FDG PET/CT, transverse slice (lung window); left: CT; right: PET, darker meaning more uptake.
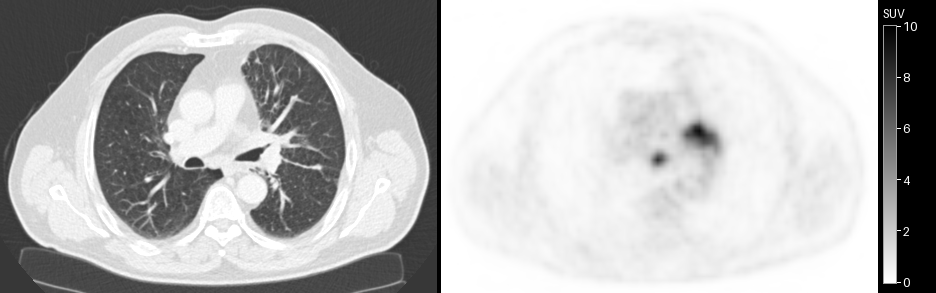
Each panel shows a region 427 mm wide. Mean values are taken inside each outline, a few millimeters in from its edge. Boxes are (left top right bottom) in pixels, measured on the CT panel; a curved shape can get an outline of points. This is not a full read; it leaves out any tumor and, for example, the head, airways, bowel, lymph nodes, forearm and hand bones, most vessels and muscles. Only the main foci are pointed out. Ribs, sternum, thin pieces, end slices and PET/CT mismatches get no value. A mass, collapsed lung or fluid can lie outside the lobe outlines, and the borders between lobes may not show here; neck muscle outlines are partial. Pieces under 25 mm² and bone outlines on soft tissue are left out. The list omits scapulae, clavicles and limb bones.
The slice passes through the chest.
Left lower lobe (249 160 339 238): SUVmean 0.4. The right lower lobe is at outline 205,168 219,169 221,178 208,186 192,221 176,235 166,238 179,216 185,172, SUVmean 0.6. The left upper lobe is at (242 45 344 170), SUVmean 0.5. Right upper lobe, (94 52 204 239), SUVmean 0.3. Aorta (179 91 213 122) and (237 174 265 204): SUVmean 1.5. Pulmonary artery (176 83 244 154) and (271 151 279 165): SUVmean 1.5. Left deep back muscles (228 239 267 261): SUVmean 0.7. The right deep back muscles are at (182 239 216 262), SUVmean 0.8. The sternum is at (195 33 225 46). Vertebrae (parts of three levels), (203 186 239 219) and (229 225 238 230) and (208 226 215 230) and (205 228 241 244) and (219 249 224 255), SUVmean 1.4. Right ribs at (85 112 95 188) and (99 206 121 235) and (178 217 205 244) and (132 242 159 255). Left ribs: outline 310,57 321,63 329,72 344,103 342,110 337,104 330,85 and (346 140 355 178) and outline 340,194 345,194 345,199 338,218 329,230 314,239 322,230 326,217 and outline 241,215 245,224 253,232 279,243 283,247 269,247 254,240 240,225 239,218.
There is a focus of increased uptake in the chest, left of the midline, next to the left upper lobe (peak SUV 9.4 in this picture), at (240 119 279 150). A focus of increased uptake lies in the chest, near the midline, next to the right lower lobe and the pulmonary artery, at (209 151 227 166); peak SUV 7.8 in this picture.